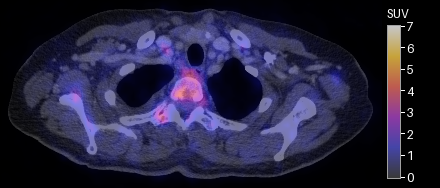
[18F]FDG PET/CT, axial slice; fused image.
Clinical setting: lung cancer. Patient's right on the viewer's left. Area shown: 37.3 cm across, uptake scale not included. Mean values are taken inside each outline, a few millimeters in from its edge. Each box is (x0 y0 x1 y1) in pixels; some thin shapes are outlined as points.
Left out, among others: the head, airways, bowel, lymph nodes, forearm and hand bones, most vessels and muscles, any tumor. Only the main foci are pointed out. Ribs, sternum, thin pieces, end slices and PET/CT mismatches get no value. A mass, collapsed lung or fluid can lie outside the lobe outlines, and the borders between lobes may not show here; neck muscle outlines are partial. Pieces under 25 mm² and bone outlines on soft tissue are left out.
Level of the thoracic inlet.
| Structure | Location | Uptake |
|---|---|---|
| upper lobe of the left lung | (208 59 260 118) | mean SUV 0.2 |
| upper lobe of the right lung | (118 65 171 106) | mean SUV 0.3 |
| left lobe of the thyroid | (192 27 207 44) | - |
| right lobe of the thyroid | (181 28 191 42) | - |
| left paraspinal muscles | (189 125 214 147) | mean SUV 0.6 |
| right paraspinal muscles | (149 124 179 147) | mean SUV 0.7 |
| left clavicle | (229 29 249 47) | - |
| right clavicle | (137 30 155 48) | - |
| left scapula | outline 301,98 310,100 315,112 297,125 295,137 282,159 275,160 282,137 278,133 266,132 | mean SUV 0.9 |
| right scapula | outline 70,93 79,96 84,113 91,122 103,125 113,122 136,139 116,130 101,128 95,136 96,151 90,153 88,135 76,111 60,102 63,95 | mean SUV 1.5 |
| vertebrae (parts of two levels) | (170 78 203 100) and (153 104 180 124) and (192 107 215 131) | mean SUV 3.2 |
| right ribs | (120 63 134 75) and (104 91 114 104) and outline 165,100 162,109 152,120 134,124 123,124 120,121 120,117 149,113 | - |
| left ribs | (246 67 257 75) and (260 99 270 112) and outline 205,107 218,117 243,124 245,127 237,130 217,126 206,113 | - |